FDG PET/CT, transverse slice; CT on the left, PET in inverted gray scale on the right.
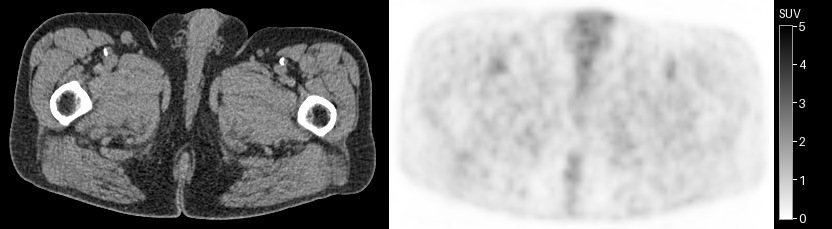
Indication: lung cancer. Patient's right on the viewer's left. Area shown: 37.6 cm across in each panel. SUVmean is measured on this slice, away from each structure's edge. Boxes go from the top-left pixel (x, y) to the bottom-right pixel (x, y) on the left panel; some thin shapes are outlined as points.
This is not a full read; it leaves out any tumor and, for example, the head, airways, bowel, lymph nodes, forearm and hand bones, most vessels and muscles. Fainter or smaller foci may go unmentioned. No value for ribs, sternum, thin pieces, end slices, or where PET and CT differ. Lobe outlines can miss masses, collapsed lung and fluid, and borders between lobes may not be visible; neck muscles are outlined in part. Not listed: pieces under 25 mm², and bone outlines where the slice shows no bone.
Level of the upper thighs, below the pelvic bones.
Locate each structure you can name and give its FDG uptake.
Left gluteus maximus, (228, 147) to (342, 203), SUVmean 0.7. Right gluteus maximus, (41, 138) to (137, 200), SUVmean 0.8. Left femur, (297, 95) to (336, 135), SUVmean 0.6. The right femur is at (50, 81) to (92, 124), SUVmean 0.6.